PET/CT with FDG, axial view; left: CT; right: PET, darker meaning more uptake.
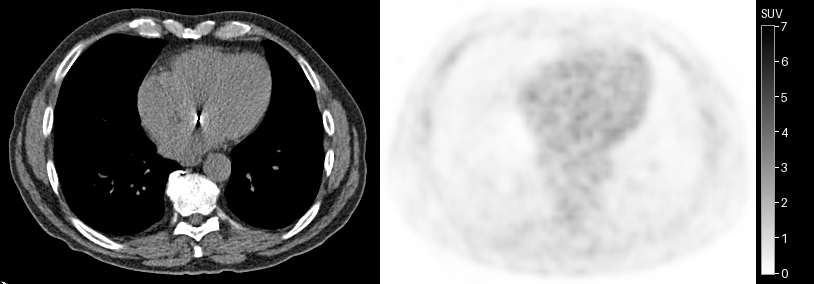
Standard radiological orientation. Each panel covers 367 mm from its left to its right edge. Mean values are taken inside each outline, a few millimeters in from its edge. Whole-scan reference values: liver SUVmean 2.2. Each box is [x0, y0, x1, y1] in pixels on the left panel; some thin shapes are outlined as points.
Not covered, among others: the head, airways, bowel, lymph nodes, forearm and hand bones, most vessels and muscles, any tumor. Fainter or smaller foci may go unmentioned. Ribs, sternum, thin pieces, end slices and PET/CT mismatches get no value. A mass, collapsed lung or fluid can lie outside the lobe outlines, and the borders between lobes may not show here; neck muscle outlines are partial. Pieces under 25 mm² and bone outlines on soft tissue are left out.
The slice passes through the chest.
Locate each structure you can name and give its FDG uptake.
Left lower lobe, [225, 103, 322, 228], SUVmean about 0.4, well below the liver. Right lower lobe, [56, 134, 179, 234], SUVmean about 0.5, well below the liver. Right middle lobe, [54, 35, 164, 159], SUVmean about 0.3, well below the liver. Left upper lobe, [254, 41, 315, 134], SUVmean about 0.2, well below the liver. Myocardium, outline 240,54 261,55 269,61 275,77 275,91 269,111 255,130 249,136 230,142 225,137 238,131 257,113 265,96 266,78 262,67 253,60 237,63 212,96 195,106 193,101 220,67, SUVmean about 1.6, below the liver. Left atrium [160, 121, 222, 159]: SUVmean about 1.7, below the liver. The right atrium is at [134, 77, 184, 139], SUVmean about 1.6, below the liver. Left ventricle [194, 61, 265, 137]: SUVmean about 1.7, below the liver. Right ventricle, [162, 46, 238, 103], SUVmean about 1.6, below the liver. The aorta is at [203, 154, 230, 180], SUVmean about 1.5, below the liver. Left deep back muscles [203, 234, 255, 256]: SUVmean about 0.9. Right deep back muscles [142, 237, 190, 260]: SUVmean about 0.9. Sternum: [183, 27, 201, 38]. The vertebrae (parts of two levels) are at [170, 178, 218, 216] and [174, 221, 218, 239] and [194, 246, 201, 256], SUVmean about 1.4. Right ribs: [56, 47, 79, 80] and [43, 107, 52, 136] and [48, 163, 58, 194] and [172, 214, 177, 221] and outline 74,220 108,240 121,244 122,247 109,248 89,239 79,230. Left ribs at [300, 60, 319, 90] and [323, 111, 333, 134] and [325, 151, 332, 176] and [282, 204, 318, 237].